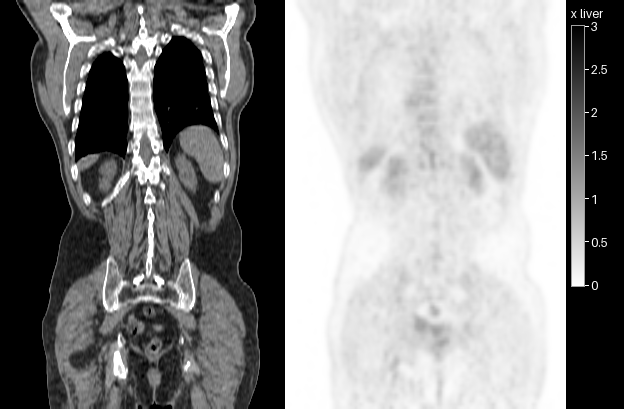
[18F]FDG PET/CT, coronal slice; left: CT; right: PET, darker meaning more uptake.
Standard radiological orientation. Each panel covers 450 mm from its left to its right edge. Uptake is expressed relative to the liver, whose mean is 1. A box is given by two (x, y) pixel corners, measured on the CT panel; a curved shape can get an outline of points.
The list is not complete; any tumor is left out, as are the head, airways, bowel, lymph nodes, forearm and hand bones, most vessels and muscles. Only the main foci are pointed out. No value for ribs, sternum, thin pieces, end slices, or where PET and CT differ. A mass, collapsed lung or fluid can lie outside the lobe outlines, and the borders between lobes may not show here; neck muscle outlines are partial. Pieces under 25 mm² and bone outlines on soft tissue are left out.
The plane lies in the back part of the trunk.
[{"structure": "left kidney", "location": "(174, 156)-(197, 193)"}, {"structure": "right kidney", "location": "(97, 159)-(116, 193)"}, {"structure": "liver", "location": "(79, 153)-(99, 168)"}, {"structure": "left lower lobe", "location": "(154, 37)-(217, 149)", "uptake": "mean uptake 0.3 times the liver's"}, {"structure": "right lower lobe", "location": "(75, 62)-(127, 158)", "uptake": "mean uptake 0.3 times the liver's"}, {"structure": "left upper lobe", "location": "(184, 37)-(200, 55)"}, {"structure": "right upper lobe", "location": "(89, 53)-(120, 74)"}, {"structure": "spleen", "location": "(179, 125)-(223, 183)", "uptake": "mean uptake 0.8 times the liver's"}, {"structure": "left deep back muscles", "location": "(154, 187)-(190, 274) and (146, 3)-(164, 36)", "uptake": "mean uptake 0.3 times the liver's"}, {"structure": "right deep back muscles", "location": "(105, 187)-(146, 274) and (120, 12)-(137, 40)", "uptake": "mean uptake 0.3 times the liver's"}, {"structure": "left gluteus maximus", "location": "(198, 275)-(243, 408)", "uptake": "mean uptake 0.3 times the liver's"}, {"structure": "right gluteus maximus", "location": "(56, 281)-(95, 408)", "uptake": "mean uptake 0.3 times the liver's"}, {"structure": "left gluteus medius", "location": "(193, 265)-(200, 277)"}, {"structure": "right gluteus medius", "location": "(89, 262)-(104, 286)"}, {"structure": "left ilium", "location": "(176, 259)-(194, 308)", "uptake": "mean uptake 0.5 times the liver's"}, {"structure": "left ischium", "location": "(185, 362)-(189, 371)"}, {"structure": "left hip bone", "location": "(181, 337)-(183, 342)"}, {"structure": "right ilium", "location": "(102, 256)-(121, 311)", "uptake": "mean uptake 0.5 times the liver's"}, {"structure": "right hip bone", "location": "(113, 334)-(126, 377)", "uptake": "mean uptake 0.1 times the liver's"}, {"structure": "sacrum", "location": "(116, 275)-(180, 308)", "uptake": "mean uptake 0.3 times the liver's"}, {"structure": "left scapula", "location": "outline (234, 3) (238, 6) (238, 11) (226, 37) (229, 56) (229, 77) (224, 96) (221, 96) (221, 91) (224, 90) (226, 83) (225, 75) (227, 71) (225, 44) (218, 33) (206, 33) (206, 31) (220, 31) (224, 27) (227, 18) (225, 9) (227, 6) (233, 6)", "uptake": "mean uptake 0.3 times the liver's"}, {"structure": "right scapula", "location": "outline (55, 3) (57, 6) (69, 6) (70, 15) (67, 21) (75, 34) (78, 34) (79, 37) (94, 37) (94, 40) (91, 40) (90, 43) (75, 43) (69, 53) (69, 61) (65, 72) (64, 97) (65, 105) (69, 106) (67, 115) (65, 115) (63, 105) (64, 69) (70, 44) (60, 22) (56, 21) (50, 11) (50, 6) (54, 6)", "uptake": "mean uptake 0.3 times the liver's"}, {"structure": "vertebrae (parts of 17 levels)", "location": "(138, 6)-(142, 11) and (140, 16)-(144, 27) and (139, 28)-(147, 36) and (132, 34)-(163, 46) and (121, 37)-(123, 40) and (124, 44)-(138, 52) and (145, 44)-(152, 55) and (130, 62)-(150, 77) and (130, 78)-(150, 93) and (130, 94)-(151, 108) and (131, 106)-(154, 124) and (134, 122)-(158, 139) and (133, 140)-(139, 155) and (151, 140)-(157, 152) and (132, 156)-(161, 183) and (160, 181)-(164, 189) and (144, 187)-(154, 202) and (147, 209)-(153, 224) and (149, 225)-(153, 243) and (148, 244)-(152, 255) and (146, 259)-(151, 274)", "uptake": "mean uptake 0.7 times the liver's"}, {"structure": "right ribs", "location": "(89, 41)-(113, 55) and (113, 47)-(122, 55) and (124, 59)-(130, 68) and (80, 66)-(90, 77) and (127, 72)-(129, 80) and (78, 84)-(84, 93) and (75, 100)-(80, 111) and (72, 119)-(77, 130) and (127, 140)-(131, 152) and (69, 144)-(73, 155) and (72, 165)-(76, 180) and outline (127, 172) (128, 177) (124, 181) (123, 186) (121, 186) (118, 190) (118, 193) (116, 193) (115, 196) (112, 196) (110, 199) (110, 197) (114, 193) (116, 184) (119, 183) (123, 175) (126, 175) and (83, 194)-(89, 205) and (104, 200)-(107, 202)"}, {"structure": "left ribs", "location": "outline (172, 25) (178, 25) (178, 27) (183, 28) (184, 31) (190, 31) (190, 33) (195, 34) (196, 37) (200, 37) (202, 43) (198, 43) (197, 40) (192, 40) (191, 36) (185, 36) (184, 33) (177, 33) (176, 30) (171, 30) and (164, 34)-(170, 43) and (155, 47)-(160, 55) and (203, 50)-(210, 61) and (150, 59)-(154, 68) and (206, 69)-(213, 77) and (209, 84)-(216, 93) and (211, 97)-(217, 108) and (214, 116)-(221, 127) and (221, 134)-(227, 149) and (160, 140)-(162, 149) and (225, 162)-(228, 177) and (163, 165)-(169, 174) and (215, 190)-(219, 202)"}]